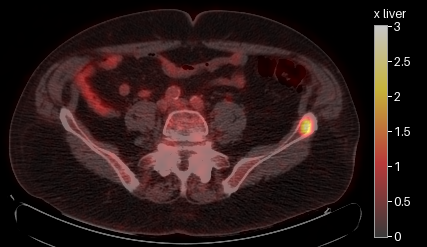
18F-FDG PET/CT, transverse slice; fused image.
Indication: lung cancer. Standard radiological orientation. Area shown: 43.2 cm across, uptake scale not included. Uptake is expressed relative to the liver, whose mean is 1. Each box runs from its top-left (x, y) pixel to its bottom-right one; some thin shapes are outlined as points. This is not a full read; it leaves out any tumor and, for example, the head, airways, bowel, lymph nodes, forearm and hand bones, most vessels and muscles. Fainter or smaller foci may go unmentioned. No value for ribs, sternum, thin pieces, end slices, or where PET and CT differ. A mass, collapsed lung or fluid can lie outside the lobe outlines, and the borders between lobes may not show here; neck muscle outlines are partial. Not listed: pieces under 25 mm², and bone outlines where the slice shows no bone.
The slice passes through the pelvis.
On this slice:
Left common iliac artery: (190, 95) to (203, 108)
Right common iliac artery: (166, 86) to (179, 99)
Left common iliac vein: (172, 99) to (187, 106)
Right common iliac vein: (157, 99) to (168, 110)
Left paraspinal muscles: (189, 182) to (220, 202); about 0.3 x liver
Right paraspinal muscles: (141, 176) to (177, 201); about 0.3 x liver
Left gluteus medius: outline (305, 139) (309, 146) (302, 160) (273, 177) (252, 185) (245, 184) (248, 175) (257, 167); about 0.2 x liver
Right gluteus medius: outline (68, 134) (104, 160) (117, 179) (109, 181) (82, 163) (65, 141); about 0.2 x liver
Left psoas muscle: (212, 102) to (244, 137); about 0.2 x liver
Right psoas muscle: (126, 101) to (156, 133); about 0.3 x liver
Left iliac bone: outline (307, 113) (313, 115) (316, 129) (255, 166) (230, 194) (224, 191) (223, 181) (241, 160) (265, 155) (277, 149) (293, 134); about 0.5 x liver away from the focus
Right iliac bone: outline (63, 108) (71, 113) (78, 128) (95, 145) (114, 154) (128, 168) (138, 182) (133, 190) (126, 188) (114, 169) (100, 155) (65, 128) (60, 118); about 0.5 x liver
Sacrum: (141, 143) to (227, 183); about 0.4 x liver
Vertebra: (163, 110) to (207, 140); about 0.6 x liver
There is a focus of increased uptake in the left iliac bone (up to 2.6 x liver), at (303, 121) to (309, 131).